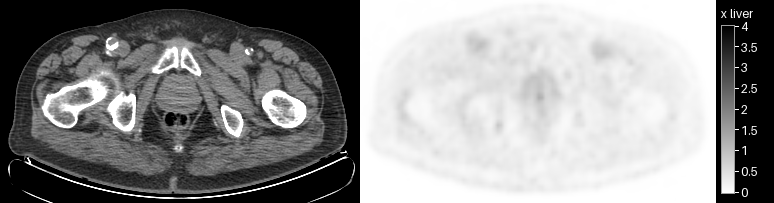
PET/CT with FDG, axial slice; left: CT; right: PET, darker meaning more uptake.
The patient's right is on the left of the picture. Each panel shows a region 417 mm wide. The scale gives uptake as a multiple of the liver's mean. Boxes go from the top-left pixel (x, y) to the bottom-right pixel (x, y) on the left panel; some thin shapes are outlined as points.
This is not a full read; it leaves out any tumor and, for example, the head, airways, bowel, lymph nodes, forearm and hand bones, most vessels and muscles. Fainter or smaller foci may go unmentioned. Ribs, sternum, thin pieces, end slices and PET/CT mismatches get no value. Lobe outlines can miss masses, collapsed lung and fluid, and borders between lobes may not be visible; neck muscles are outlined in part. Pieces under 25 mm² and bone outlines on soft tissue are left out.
The slice passes through the pelvis.
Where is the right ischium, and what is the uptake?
At (107, 94) to (135, 131); about 0.2 x liver.
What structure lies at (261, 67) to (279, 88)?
Left iliopsoas muscle, about 0.4 x liver.
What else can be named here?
Right pubis: (151, 47) to (177, 73); about 0.5 x liver
Coccyx or lowest sacrum: (175, 146) to (181, 151)
Right femur: (43, 70) to (109, 127); about 0.2 x liver
Right femoral vein: (117, 41) to (128, 54)
Right femoral artery: (106, 38) to (116, 50)
Left ischium: (221, 105) to (242, 136); about 0.2 x liver
Right gluteus maximus: (36, 126) to (165, 173); about 0.3 x liver
Left pubis: (180, 47) to (200, 76); about 0.3 x liver
Left femur: (262, 90) to (306, 127); about 0.1 x liver
Left gluteus maximus: (190, 129) to (318, 175); about 0.3 x liver
Right iliopsoas muscle: (76, 53) to (101, 73); about 0.5 x liver